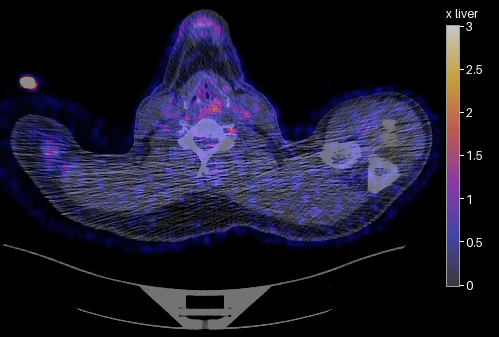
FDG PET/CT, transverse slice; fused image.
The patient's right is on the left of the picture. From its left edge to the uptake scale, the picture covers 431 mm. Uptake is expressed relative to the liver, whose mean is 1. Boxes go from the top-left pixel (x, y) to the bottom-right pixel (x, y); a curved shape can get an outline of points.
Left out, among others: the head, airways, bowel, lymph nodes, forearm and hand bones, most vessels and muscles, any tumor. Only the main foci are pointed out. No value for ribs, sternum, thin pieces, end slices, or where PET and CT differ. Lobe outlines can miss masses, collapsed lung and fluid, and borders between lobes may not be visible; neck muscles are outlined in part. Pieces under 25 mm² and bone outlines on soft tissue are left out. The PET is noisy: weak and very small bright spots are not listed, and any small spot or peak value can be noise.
Level of the lower cervical spine.
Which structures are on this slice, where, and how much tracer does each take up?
| Structure | Location | Uptake |
|---|---|---|
| left deep back muscles (part) | (212, 155) to (239, 185) | mean uptake 0.4 times the liver's |
| right deep back muscles (part) | (172, 157) to (194, 181) | mean uptake 0.3 times the liver's |
| left clavicle | (320, 142) to (361, 167) | mean uptake 0.3 times the liver's |
| left humerus | (374, 119) to (398, 152) | - |
| left scapula | (365, 138) to (397, 191) | mean uptake 0.3 times the liver's |
| cervical vertebra | outline (204, 119) (221, 126) (232, 125) (222, 131) (227, 139) (232, 138) (229, 134) (236, 134) (236, 138) (231, 147) (211, 154) (205, 163) (206, 173) (201, 171) (200, 175) (200, 157) (192, 148) (183, 147) (178, 142) (184, 135) (177, 131) (183, 128) (181, 122) (192, 126) | mean uptake 0.5 times the liver's |
There is a focus of increased uptake beside the right arm, where the CT shows air (peak above 3 times the liver's mean, the top of the scale), at (19, 75) to (37, 89). Tracer in an arm vein, in the injection line or on the skin can give uptake in or beside an arm.